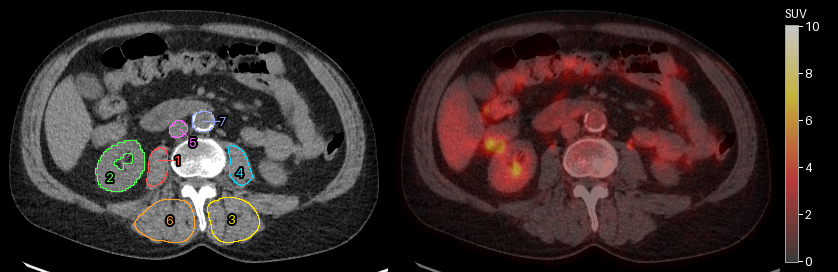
PET/CT with FDG, axial slice; CT on the left, PET fused with CT on the right.
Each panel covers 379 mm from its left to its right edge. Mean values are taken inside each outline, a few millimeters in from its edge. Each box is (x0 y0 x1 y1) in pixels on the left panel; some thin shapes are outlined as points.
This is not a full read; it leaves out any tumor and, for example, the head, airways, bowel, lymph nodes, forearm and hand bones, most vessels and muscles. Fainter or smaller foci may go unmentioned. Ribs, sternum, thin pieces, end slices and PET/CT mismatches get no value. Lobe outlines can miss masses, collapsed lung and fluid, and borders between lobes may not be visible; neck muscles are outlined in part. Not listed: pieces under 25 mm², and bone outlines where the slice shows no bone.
Abdominal level.
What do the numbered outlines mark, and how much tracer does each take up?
1: right psoas, SUVmean about 0.6
2: right kidney, SUVmean about 2.9
3: left deep back muscles, SUVmean about 0.7
4: left psoas, SUVmean about 0.8
5: inferior vena cava, SUVmean about 2.2
6: right deep back muscles, SUVmean about 0.6
7: aorta, SUVmean about 2.1
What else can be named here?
Gallbladder: (75 72 102 99); SUVmean about 1.0
Left kidney: (258 160 287 184)
Liver: (44 77 91 170); SUVmean about 2.3
Vertebra: (171 139 224 177) and outline 185,186 197,194 204,187 209,187 213,193 202,204 205,224 203,229 200,228 193,201 190,197 182,195; SUVmean about 1.7
On PET there is increased uptake at (92 138 113 154) and (117 160 129 177), in or next to the right kidney (brightest of these: peak SUV 6.7 in this picture).
There is also increased uptake at (91 107 96 113) (peak SUV 4.9 in this picture).